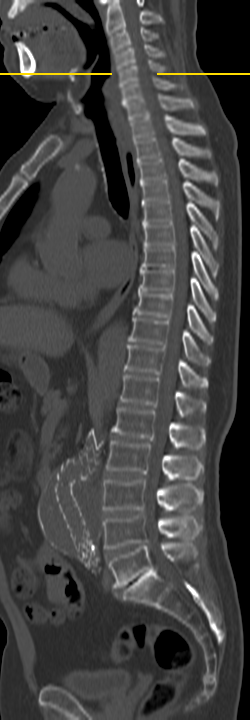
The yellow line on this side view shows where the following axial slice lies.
The slice is at C5.
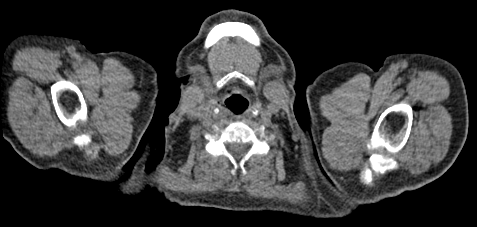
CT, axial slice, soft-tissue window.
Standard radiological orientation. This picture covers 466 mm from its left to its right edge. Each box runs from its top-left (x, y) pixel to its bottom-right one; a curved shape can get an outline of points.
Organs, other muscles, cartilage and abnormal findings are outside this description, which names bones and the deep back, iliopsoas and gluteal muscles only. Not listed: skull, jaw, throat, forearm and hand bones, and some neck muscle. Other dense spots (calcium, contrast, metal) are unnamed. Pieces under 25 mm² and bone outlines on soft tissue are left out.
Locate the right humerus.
At (51, 79) to (85, 125).
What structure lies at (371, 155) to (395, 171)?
Left scapula.
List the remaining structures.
Left clavicle: (363, 169) to (370, 181)
Left paraspinal muscles (part): (248, 162) to (265, 181)
Right paraspinal muscles (part): (206, 168) to (222, 179)
Left humerus: (369, 102) to (412, 152)
C5: (206, 122) to (271, 172)
Right scapula: (75, 136) to (88, 144)